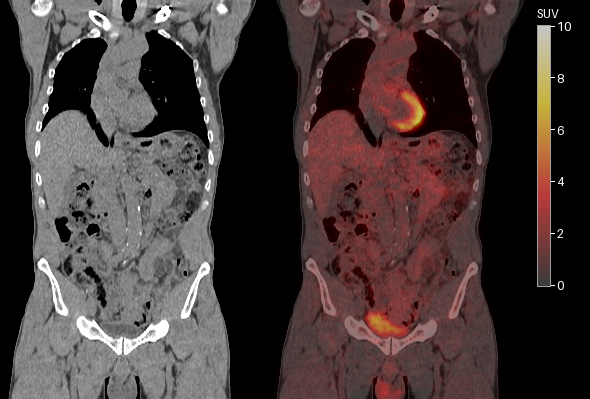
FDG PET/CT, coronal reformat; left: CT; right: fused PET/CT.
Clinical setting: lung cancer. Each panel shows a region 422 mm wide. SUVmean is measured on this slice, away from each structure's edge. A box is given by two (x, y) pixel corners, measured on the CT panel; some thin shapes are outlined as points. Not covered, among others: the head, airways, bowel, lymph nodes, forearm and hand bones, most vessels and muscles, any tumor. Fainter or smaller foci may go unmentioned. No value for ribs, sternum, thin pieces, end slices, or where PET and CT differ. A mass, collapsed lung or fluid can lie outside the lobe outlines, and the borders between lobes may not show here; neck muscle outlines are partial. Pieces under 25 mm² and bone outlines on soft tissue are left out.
The plane lies in the middle of the trunk.
Urinary bladder, (100, 322)-(139, 336), peak SUV 5.9 in this picture. Gallbladder (62, 172)-(85, 203): SUVmean 1.1. The liver is at (39, 111)-(118, 216), SUVmean 1.8. The left lower lobe is at (133, 111)-(207, 147), SUVmean 0.4. Right lower lobe: outline (63, 103) (83, 103) (88, 105) (95, 118) (95, 125) (99, 127) (107, 140) (107, 145) (104, 145) (98, 138) (96, 129) (91, 128) (87, 114) (81, 110) (70, 108) (69, 110) (58, 111) (42, 128) (43, 120) (49, 109). Right middle lobe (49, 73)-(95, 108): SUVmean 0.3. Left upper lobe (138, 32)-(201, 119): SUVmean 0.4. Right upper lobe, (55, 37)-(106, 76), SUVmean 0.3. Pancreas, (136, 155)-(147, 171) and (95, 185)-(105, 196), SUVmean 1.6. The stomach is at (128, 133)-(180, 158), SUVmean 1.7. Left thyroid lobe, (132, 0)-(146, 21), SUVmean 1.1. Right thyroid lobe, (112, 0)-(122, 23), SUVmean 1.0. Myocardium, outline (140, 94) (145, 94) (153, 101) (156, 107) (156, 117) (150, 125) (134, 130) (124, 125) (123, 120) (137, 124) (145, 120) (150, 113) (145, 101) (138, 96), SUVmean 6.3. Left atrium, (119, 94)-(137, 119), SUVmean 1.6. The right atrium is at (89, 84)-(114, 125), SUVmean 1.1. Left ventricle, (126, 97)-(149, 123), SUVmean 2.3. The aorta is at (120, 172)-(140, 250) and (117, 39)-(147, 59) and (104, 77)-(122, 98), SUVmean 1.2. Left common iliac artery at (129, 251)-(134, 258) and (123, 260)-(126, 263). Left iliac artery at (155, 302)-(160, 308). Right common iliac artery, (110, 249)-(129, 263), SUVmean 1.2. Right iliac artery at (86, 290)-(92, 301). The left external iliac or femoral vein is at (152, 307)-(158, 321). Right external iliac or femoral vein, (88, 302)-(95, 316), SUVmean 0.8. Inferior vena cava: outline (102, 167) (109, 167) (111, 192) (123, 214) (123, 231) (121, 231) (118, 222) (119, 215) (114, 211) (116, 204) (107, 198) (108, 193) (100, 171) and (101, 124)-(113, 138). Portal and splenic vein: (77, 165)-(92, 171). Pulmonary artery, (115, 62)-(137, 78), SUVmean 1.1. Left gluteus medius at (204, 288)-(215, 314). The right gluteus medius is at (29, 285)-(40, 312). Left gluteus minimus (195, 281)-(207, 325): SUVmean 0.9. The right gluteus minimus is at (41, 273)-(50, 314), SUVmean 0.9. Left iliopsoas, (160, 273)-(195, 357), SUVmean 0.8. Right iliopsoas (54, 272)-(85, 316) and (49, 337)-(72, 355): SUVmean 0.9. The left pubic bone is at outline (160, 320) (166, 320) (168, 324) (165, 334) (159, 336) (156, 340) (141, 342) (124, 355) (124, 337) (126, 339) (137, 337) (150, 324) (158, 324), SUVmean 1.4. Left ilium outline (202, 262) (207, 262) (208, 271) (198, 279) (189, 314) (186, 317) (181, 317) (187, 294): SUVmean 1.4. Right hip bone outline (77, 317) (94, 320) (104, 333) (113, 339) (121, 339) (120, 353) (116, 353) (98, 338) (88, 338) (82, 334) (76, 325): SUVmean 1.4. Right ilium, outline (42, 257) (46, 260) (48, 269) (57, 283) (66, 314) (60, 314) (55, 308) (51, 281) (47, 273) (39, 269) (37, 265) (38, 260), SUVmean 1.2. Left clavicle, (155, 6)-(168, 21), SUVmean 0.8. The right clavicle is at (88, 9)-(111, 29) and (112, 30)-(116, 35), SUVmean 0.6. Left humerus: (216, 0)-(226, 12). The right humerus is at (32, 0)-(50, 16), SUVmean 0.8. Right ribs: (88, 28)-(98, 36) and (73, 39)-(78, 46) and (57, 52)-(62, 59) and (49, 69)-(53, 78) and (48, 86)-(52, 95) and (43, 105)-(48, 113) and (37, 122)-(41, 130) and (35, 142)-(38, 154) and (37, 172)-(40, 183) and (39, 199)-(42, 201). Left ribs at (159, 30)-(168, 36) and (176, 41)-(181, 48) and (193, 60)-(197, 70) and (196, 79)-(200, 87) and (201, 97)-(204, 106) and (204, 116)-(207, 123) and (207, 131)-(211, 141) and (209, 152)-(212, 164) and (205, 180)-(209, 188).